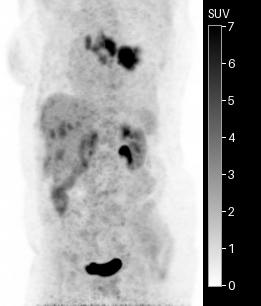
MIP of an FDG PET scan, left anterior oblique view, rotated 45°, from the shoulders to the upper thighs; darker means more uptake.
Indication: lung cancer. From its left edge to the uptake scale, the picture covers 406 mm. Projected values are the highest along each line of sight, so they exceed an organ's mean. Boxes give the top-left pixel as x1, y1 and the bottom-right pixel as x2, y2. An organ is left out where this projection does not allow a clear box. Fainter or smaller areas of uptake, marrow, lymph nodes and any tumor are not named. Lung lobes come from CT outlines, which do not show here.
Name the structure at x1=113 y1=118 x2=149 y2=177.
Left kidney, peak above SUV 7, the top of the scale.
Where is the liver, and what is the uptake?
At x1=35 y1=92 x2=108 y2=185; projected value about SUV 2.7.
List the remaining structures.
Right kidney: x1=69 y1=124 x2=104 y2=180; peak SUV 5.6 in this picture
Urinary bladder: x1=80 y1=256 x2=124 y2=279; peak above SUV 7, the top of the scale
Spleen: x1=125 y1=104 x2=157 y2=137; projected value about SUV 2.0
Increased uptake in the chest covers x1=84 y1=30 x2=141 y2=72 (peak above SUV 7, the top of the scale). There is a focus of increased uptake over the liver (peak SUV 5.0 in this picture), at x1=59 y1=128 x2=66 y2=137. Focal uptake over the liver, at x1=50 y1=131 x2=55 y2=137: peak SUV 4.8 in this picture.
Further areas of uptake project over the abdomen or pelvis at x1=52 y1=185 x2=65 y2=201 and x1=56 y1=202 x2=66 y2=213; brightest of these: peak SUV 5.0 in this picture.